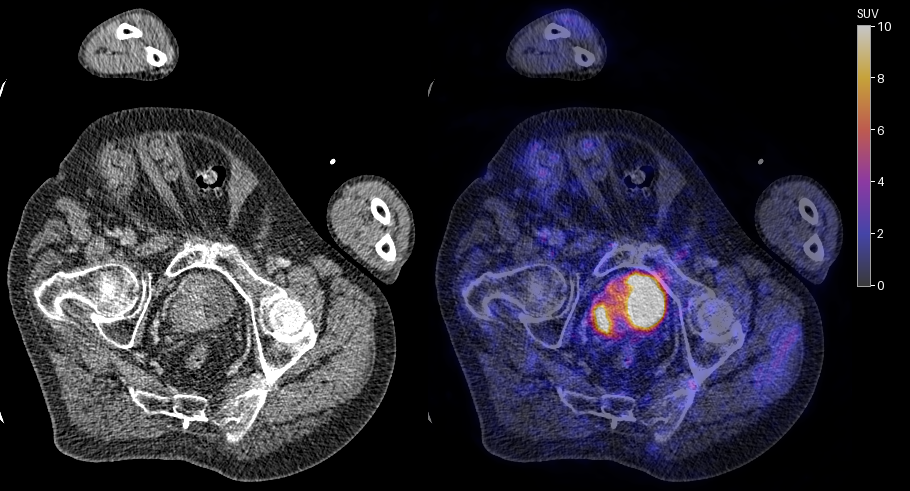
[18F]FDG PET/CT, axial view; CT on the left, PET fused with CT on the right.
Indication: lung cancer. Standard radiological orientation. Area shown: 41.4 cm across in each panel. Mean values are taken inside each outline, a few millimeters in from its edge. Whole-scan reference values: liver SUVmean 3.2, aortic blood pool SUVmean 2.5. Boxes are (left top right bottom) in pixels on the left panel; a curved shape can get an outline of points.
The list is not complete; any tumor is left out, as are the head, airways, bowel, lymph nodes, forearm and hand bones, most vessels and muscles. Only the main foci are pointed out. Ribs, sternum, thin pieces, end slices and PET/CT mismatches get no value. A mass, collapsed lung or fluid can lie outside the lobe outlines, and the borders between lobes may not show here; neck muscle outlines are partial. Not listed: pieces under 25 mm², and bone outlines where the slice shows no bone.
Pelvis.
Anatomy and uptake:
Urinary bladder: (206 279 234 320) and (173 305 184 328); peak above SUV 10, the top of the scale
Left iliac or femoral artery: (278 258 289 267)
Left iliac or femoral vein: (266 255 277 273)
Right iliac or femoral vein: (124 231 135 244)
Left deep back muscles: (195 426 217 442); SUVmean 0.7
Right deep back muscles: (152 417 177 431); SUVmean 1.0
Left gluteus maximus: (241 418 320 454); SUVmean 0.5
Right gluteus maximus: (52 348 145 436); SUVmean 0.7
Left gluteus medius: outline 359,305 368,308 369,351 358,387 325,407 293,414 283,421 270,421 267,412 279,395 344,347 347,314; SUVmean 1.5
Right gluteus medius: (55 325 74 347)
Left gluteus minimus: outline 335,303 340,303 343,308 337,342 314,364 293,374 296,363 318,342; SUVmean 1.1
Right gluteus minimus: (76 317 91 328)
Left iliopsoas: (289 266 318 293); SUVmean 1.0
Right iliopsoas: (84 237 109 257); SUVmean 0.8
Left hip bone: outline 215,243 234,246 255,274 285,291 285,297 275,311 281,325 294,325 305,315 315,334 312,347 272,383 251,427 237,441 229,441 227,432 239,413 239,397 266,375 259,361 249,303 220,271 207,267 210,248; SUVmean 1.4
Right hip bone: (92 272 152 348) and (166 241 208 276); SUVmean 0.9
Sacrum: (130 389 240 427); SUVmean 1.0
Left femur: (265 295 309 332); SUVmean 1.1
Right femur: (34 269 137 327); SUVmean 0.8
Increased uptake in or close to the urinary bladder lies at (163 271 238 336); peak above SUV 10, the top of the scale.